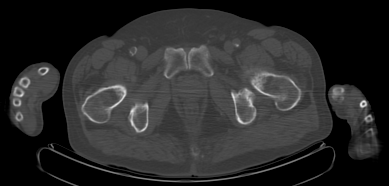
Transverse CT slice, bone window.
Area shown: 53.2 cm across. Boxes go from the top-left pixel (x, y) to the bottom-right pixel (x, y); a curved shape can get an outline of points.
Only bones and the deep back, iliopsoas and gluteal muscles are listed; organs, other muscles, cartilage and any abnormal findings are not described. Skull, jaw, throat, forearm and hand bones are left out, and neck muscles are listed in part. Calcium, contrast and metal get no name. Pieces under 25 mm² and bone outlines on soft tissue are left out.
Pelvic level.
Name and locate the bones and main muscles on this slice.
The left ischium is at (231, 89) to (256, 125). The left pubis is at (188, 45) to (213, 76). The right pubis is at (163, 47) to (185, 78). Right ischium: (128, 103) to (148, 132). The coccyx or lowest sacrum is at (192, 148) to (197, 155). Left femur: (245, 67) to (301, 110). Right femur: (81, 82) to (127, 123). The left gluteus maximus is at (212, 107) to (316, 160). Right gluteus maximus: (87, 130) to (180, 162). Left iliopsoas muscle at (241, 45) to (274, 67). Right iliopsoas muscle at (106, 57) to (133, 75).